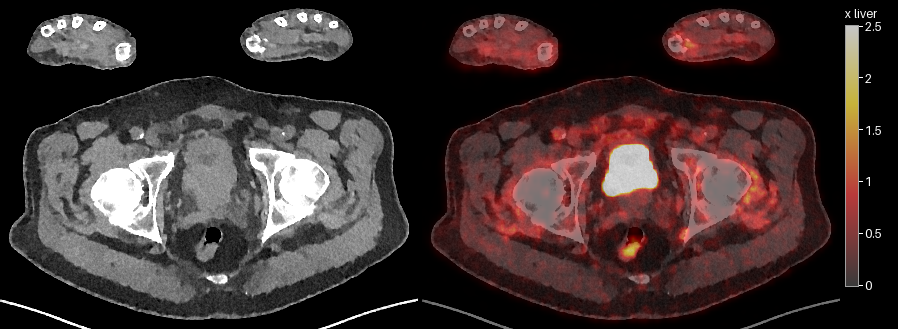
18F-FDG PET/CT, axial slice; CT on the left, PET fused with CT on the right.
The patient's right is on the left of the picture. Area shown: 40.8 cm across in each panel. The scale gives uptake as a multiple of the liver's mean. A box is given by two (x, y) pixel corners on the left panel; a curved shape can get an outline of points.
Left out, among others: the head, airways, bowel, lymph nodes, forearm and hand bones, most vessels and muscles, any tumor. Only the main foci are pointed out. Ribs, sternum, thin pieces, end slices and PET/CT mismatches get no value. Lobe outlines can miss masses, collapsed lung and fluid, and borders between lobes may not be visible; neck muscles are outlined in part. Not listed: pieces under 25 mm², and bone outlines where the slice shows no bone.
Pelvis.
[{"structure": "bladder", "location": "(182, 135)-(236, 205)", "uptake": "peak above the display maximum of 2.5 x liver"}, {"structure": "left femoral artery", "location": "(283, 125)-(296, 138)"}, {"structure": "right femoral artery", "location": "(130, 127)-(143, 140)"}, {"structure": "left femoral vein", "location": "(269, 127)-(282, 141)"}, {"structure": "right femoral vein", "location": "(144, 131)-(159, 146)"}, {"structure": "left gluteus maximus", "location": "outline (374, 210) (379, 216) (376, 237) (357, 254) (274, 289) (253, 292) (247, 286) (253, 268) (266, 259) (334, 238)", "uptake": "about 0.2 x liver"}, {"structure": "right gluteus maximus", "location": "outline (49, 221) (107, 250) (172, 268) (186, 279) (191, 292) (185, 300) (169, 300) (73, 263) (44, 240) (43, 228)", "uptake": "about 0.3 x liver"}, {"structure": "left gluteus medius", "location": "(338, 208)-(359, 226)"}, {"structure": "right gluteus medius", "location": "(44, 176)-(77, 227)", "uptake": "about 0.3 x liver"}, {"structure": "right gluteus minimus", "location": "outline (70, 193) (74, 194) (80, 206) (87, 213) (102, 219) (108, 226) (98, 227) (78, 217) (70, 206)"}, {"structure": "left iliopsoas muscle", "location": "(298, 130)-(329, 153)", "uptake": "about 0.2 x liver"}, {"structure": "right iliopsoas muscle", "location": "(92, 136)-(134, 160)", "uptake": "about 0.2 x liver"}, {"structure": "left pelvic bone around the acetabulum", "location": "outline (248, 147) (290, 153) (292, 162) (275, 175) (276, 194) (291, 203) (312, 207) (310, 214) (277, 231) (266, 242) (262, 242) (262, 233) (270, 208) (267, 180) (263, 172) (251, 165)", "uptake": "about 0.5 x liver"}, {"structure": "right pelvic bone around the acetabulum", "location": "(110, 152)-(175, 243)", "uptake": "about 0.4 x liver"}, {"structure": "coccyx or lowest sacrum", "location": "(211, 275)-(227, 283)"}, {"structure": "left femur", "location": "(279, 158)-(330, 208)", "uptake": "about 0.2 x liver"}, {"structure": "right femur", "location": "(92, 167)-(143, 215)", "uptake": "about 0.1 x liver"}]